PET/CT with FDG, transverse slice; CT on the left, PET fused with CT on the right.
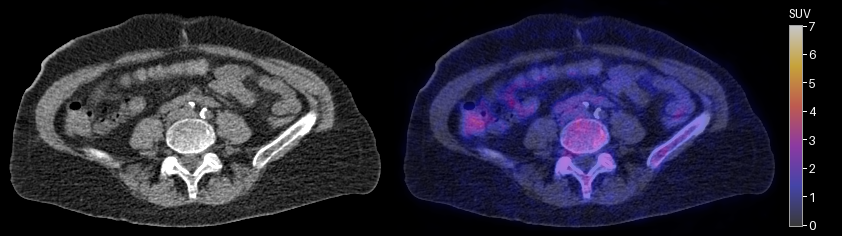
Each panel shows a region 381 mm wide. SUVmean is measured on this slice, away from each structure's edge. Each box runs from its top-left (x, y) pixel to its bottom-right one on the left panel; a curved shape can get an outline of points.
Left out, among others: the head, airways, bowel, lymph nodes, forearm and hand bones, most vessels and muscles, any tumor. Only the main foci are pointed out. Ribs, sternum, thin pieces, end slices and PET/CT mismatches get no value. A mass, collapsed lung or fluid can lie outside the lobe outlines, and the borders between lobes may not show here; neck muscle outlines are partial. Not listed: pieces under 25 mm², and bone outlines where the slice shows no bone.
Lower abdomen, at the iliac crests.
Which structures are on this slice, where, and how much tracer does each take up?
Left common iliac artery: (201, 109) to (212, 118). The right common iliac artery is at (184, 101) to (194, 108). Left common iliac vein at (182, 110) to (197, 117). Right common iliac vein at (167, 110) to (181, 120). Left deep back muscles (201, 167) to (255, 203): SUVmean 0.8. Right deep back muscles (121, 167) to (184, 205): SUVmean 0.7. The left psoas is at (218, 113) to (247, 142), SUVmean 0.9. Right psoas (128, 118) to (161, 151): SUVmean 0.8. Left ilium, outline (310, 110) (314, 110) (317, 117) (309, 131) (293, 138) (261, 168) (253, 166) (253, 159) (262, 147) (272, 143), SUVmean 1.9. Right ilium at (82, 149) to (118, 166). Vertebrae (parts of two levels) (165, 119) to (214, 152) and (204, 153) to (221, 168) and (161, 156) to (175, 172) and outline (204, 161) (217, 167) (217, 171) (205, 172) (200, 176) (195, 184) (195, 197) (190, 197) (187, 183) (180, 175) (165, 172) (170, 164) (177, 163) (192, 175): SUVmean 2.4.